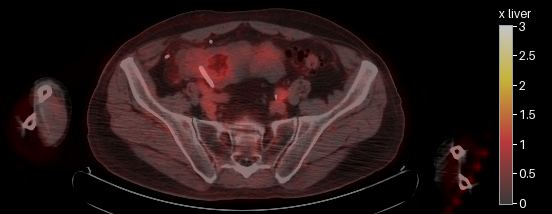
18F-FDG PET/CT, transverse slice; PET fused with CT.
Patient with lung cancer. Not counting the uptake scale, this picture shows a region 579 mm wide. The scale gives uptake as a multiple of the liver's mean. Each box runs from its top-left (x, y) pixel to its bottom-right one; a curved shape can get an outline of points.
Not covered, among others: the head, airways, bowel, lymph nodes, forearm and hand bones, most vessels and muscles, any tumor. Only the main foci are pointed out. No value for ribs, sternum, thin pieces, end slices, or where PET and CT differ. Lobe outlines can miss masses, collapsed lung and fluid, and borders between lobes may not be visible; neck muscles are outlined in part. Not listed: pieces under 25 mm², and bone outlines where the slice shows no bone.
The slice passes through the pelvis.
The left iliac artery is at (275, 89) to (285, 98). Right iliac artery at (199, 82) to (226, 99). Left iliac vein: (271, 100) to (285, 112). Right iliac vein: (200, 98) to (211, 109). Left deep back muscles (251, 171) to (272, 187): mean uptake 0.3 times the liver's. Right deep back muscles, (219, 170) to (242, 186), mean uptake 0.3 times the liver's. The left gluteus maximus is at (292, 152) to (343, 187), mean uptake 0.2 times the liver's. Right gluteus maximus outline (136, 147) (147, 149) (183, 166) (196, 177) (198, 186) (190, 187) (143, 161) (133, 152): mean uptake 0.3 times the liver's. Left gluteus medius outline (377, 92) (382, 95) (383, 104) (379, 122) (372, 133) (345, 143) (316, 159) (309, 158) (315, 145) (327, 132) (362, 111): mean uptake 0.2 times the liver's. Right gluteus medius, (107, 89) to (178, 156), mean uptake 0.3 times the liver's. Right gluteus minimus: outline (121, 75) (130, 93) (156, 120) (140, 113) (125, 100) (118, 83). Left iliopsoas, (285, 76) to (354, 114), mean uptake 0.2 times the liver's. Right iliopsoas, (146, 79) to (198, 112), mean uptake 0.3 times the liver's. The left ilium is at outline (363, 61) (371, 63) (377, 70) (365, 97) (331, 121) (317, 137) (297, 170) (287, 180) (280, 182) (275, 173) (294, 141) (298, 119) (321, 115) (338, 105) (355, 82), mean uptake 0.2 times the liver's. Right ilium, outline (127, 58) (132, 59) (150, 95) (160, 105) (191, 119) (195, 137) (212, 165) (215, 177) (211, 182) (206, 181) (193, 168) (165, 123) (136, 100) (120, 66), mean uptake 0.2 times the liver's. The sacrum is at (193, 119) to (296, 177), mean uptake 0.3 times the liver's.